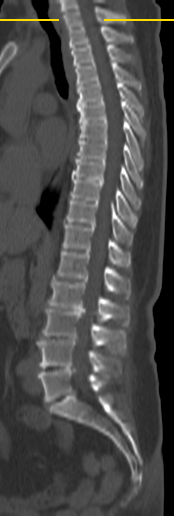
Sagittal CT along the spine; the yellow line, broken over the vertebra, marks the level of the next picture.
The line runs through the body of T1.
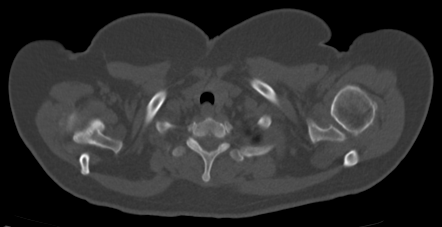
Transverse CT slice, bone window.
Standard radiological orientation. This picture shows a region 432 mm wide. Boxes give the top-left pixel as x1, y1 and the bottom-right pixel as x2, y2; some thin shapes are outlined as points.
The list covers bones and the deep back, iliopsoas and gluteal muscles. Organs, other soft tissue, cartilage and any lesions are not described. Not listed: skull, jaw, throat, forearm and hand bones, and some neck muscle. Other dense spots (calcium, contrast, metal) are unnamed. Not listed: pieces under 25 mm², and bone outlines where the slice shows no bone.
Anatomy:
- T1: outline 188,138 195,139 207,152 217,149 221,144 229,144 213,158 209,180 206,182 202,179 204,159 187,145 and x1=193 y1=118 x2=226 y2=137
- Part of T2: x1=230 y1=149 x2=243 y2=160 and x1=173 y1=146 x2=184 y2=155
- Left rib 1: x1=258 y1=116 x2=270 y2=128
- Left rib 2: x1=239 y1=146 x2=272 y2=155
- Right rib 1: x1=156 y1=122 x2=173 y2=132
- Left clavicle: x1=249 y1=78 x2=279 y2=106
- Right clavicle: x1=144 y1=89 x2=166 y2=124
- Left humerus: x1=330 y1=85 x2=376 y2=135
- Right humerus: x1=66 y1=111 x2=83 y2=132
- Left scapula: x1=308 y1=120 x2=348 y2=143 and x1=343 y1=150 x2=358 y2=166
- Right scapula: x1=73 y1=116 x2=121 y2=174
- Left paraspinal muscles: x1=213 y1=156 x2=240 y2=182
- Right paraspinal muscles: x1=173 y1=153 x2=201 y2=177